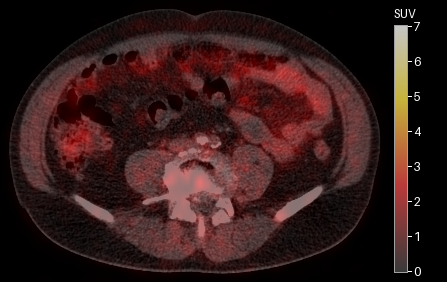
[18F]FDG PET/CT, axial view; fused image.
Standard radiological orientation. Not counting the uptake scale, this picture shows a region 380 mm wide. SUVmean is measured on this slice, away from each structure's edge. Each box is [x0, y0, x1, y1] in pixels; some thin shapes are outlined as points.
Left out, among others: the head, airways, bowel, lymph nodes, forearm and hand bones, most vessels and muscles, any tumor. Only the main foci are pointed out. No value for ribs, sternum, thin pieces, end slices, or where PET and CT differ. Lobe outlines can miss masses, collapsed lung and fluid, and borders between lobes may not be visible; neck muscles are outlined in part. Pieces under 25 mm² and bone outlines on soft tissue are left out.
Lower abdomen, at the iliac crests.
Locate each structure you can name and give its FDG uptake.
Structures:
- Left common iliac artery: [209, 136, 220, 148]
- Right common iliac artery: [197, 135, 207, 144]
- Right common iliac vein: [171, 141, 185, 149]
- Left paraspinal muscles: [208, 218, 271, 258]; mean SUV 0.8
- Right paraspinal muscles: [124, 216, 194, 257]; mean SUV 0.8
- Left psoas muscle: [234, 145, 270, 195]; mean SUV 0.9
- Right psoas muscle: [128, 150, 167, 192]; mean SUV 1.0
- Left iliac bone: outline 318,185 322,185 322,191 310,203 284,220 274,220 275,213 288,202 305,195; mean SUV 0.6
- Right iliac bone: outline 72,193 106,210 113,216 113,223 107,223 95,217 78,205
- Vertebrae (parts of two levels): outline 172,162 177,165 176,172 181,178 199,170 207,176 208,186 220,192 207,188 189,192 183,196 188,205 180,206 174,217 169,215 165,200 143,203 169,192 167,184 and [217, 198, 233, 215] and [177, 207, 194, 220] and [212, 210, 228, 225] and [198, 216, 203, 232]; mean SUV 1.0